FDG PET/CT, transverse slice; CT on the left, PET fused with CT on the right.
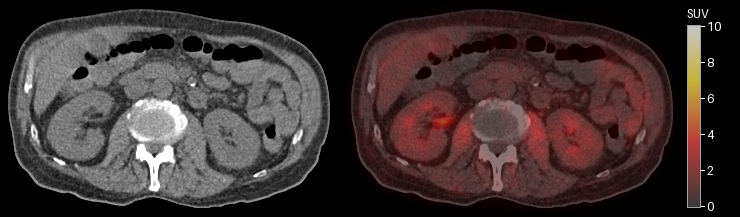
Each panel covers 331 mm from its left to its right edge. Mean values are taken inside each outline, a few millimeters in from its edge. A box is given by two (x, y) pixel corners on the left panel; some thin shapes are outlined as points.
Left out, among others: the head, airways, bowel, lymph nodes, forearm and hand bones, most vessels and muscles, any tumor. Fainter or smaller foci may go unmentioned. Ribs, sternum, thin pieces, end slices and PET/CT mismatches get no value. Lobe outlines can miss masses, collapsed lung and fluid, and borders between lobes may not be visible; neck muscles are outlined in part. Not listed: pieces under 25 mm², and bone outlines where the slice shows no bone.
Abdominal level.
Outlined structures:
Gallbladder: (90, 34)-(109, 53); SUVmean 1.5
Left kidney: (205, 110)-(259, 167); SUVmean 2.0
Right kidney: (48, 91)-(112, 160); SUVmean 1.9
Liver: (34, 34)-(90, 113) and (102, 28)-(126, 43); SUVmean 1.3
Pancreas: (143, 64)-(161, 70)
Aorta: (151, 78)-(172, 97); SUVmean 1.1
Inferior vena cava: (125, 79)-(147, 98); SUVmean 1.0
Left deep back muscles: (160, 159)-(219, 195); SUVmean 0.9
Right deep back muscles: (85, 159)-(147, 190); SUVmean 1.0
Left psoas: (185, 116)-(204, 155); SUVmean 2.7
Right psoas: (110, 116)-(127, 150); SUVmean 2.5
Vertebrae (parts of two levels): outline (139, 101) (167, 101) (176, 105) (186, 126) (181, 132) (174, 132) (176, 124) (169, 113) (161, 109) (148, 109) (146, 101) (136, 106) and (136, 144)-(142, 157) and (165, 145)-(175, 163) and outline (143, 148) (153, 158) (163, 151) (167, 154) (167, 160) (160, 161) (156, 168) (158, 181) (156, 190) (150, 187) (150, 165) (144, 158) (140, 160) (140, 151)
Right ribs: (25, 84)-(30, 90) and (31, 124)-(36, 138) and (54, 158)-(64, 163)
Left ribs: (293, 130)-(301, 143) and (255, 170)-(266, 176)
On PET there is increased uptake at (96, 120)-(104, 124), in or next to the right kidney (peak SUV 4.8 in this picture).